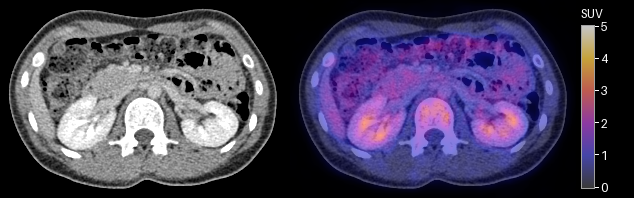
FDG PET/CT, axial view; CT on the left, PET fused with CT on the right.
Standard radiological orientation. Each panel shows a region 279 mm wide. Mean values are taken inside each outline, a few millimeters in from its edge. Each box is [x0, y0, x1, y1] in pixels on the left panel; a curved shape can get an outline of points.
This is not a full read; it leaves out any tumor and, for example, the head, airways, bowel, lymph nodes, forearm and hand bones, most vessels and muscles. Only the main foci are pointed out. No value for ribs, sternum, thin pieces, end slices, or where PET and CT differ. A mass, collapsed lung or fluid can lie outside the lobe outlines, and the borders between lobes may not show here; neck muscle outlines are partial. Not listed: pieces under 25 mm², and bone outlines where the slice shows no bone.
Abdominal level.
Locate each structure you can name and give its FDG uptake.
The gallbladder is at [56, 45, 61, 52]. Left kidney, [182, 100, 238, 145], SUVmean 2.1. The right kidney is at [57, 96, 115, 149], SUVmean 2.2. Liver, [30, 66, 53, 138], SUVmean 1.6. Pancreas, [102, 68, 136, 82], SUVmean 1.8. Aorta at [147, 83, 161, 98]. Inferior vena cava at [113, 83, 133, 98]. Left deep back muscles [151, 145, 213, 176]: SUVmean 0.6. Right deep back muscles [79, 150, 141, 178]: SUVmean 0.6. Left psoas: [167, 109, 178, 135]. Right psoas: [113, 117, 121, 135]. The vertebra is at [110, 97, 176, 155], SUVmean 2.1. Right ribs at [33, 53, 43, 65] and [22, 71, 27, 85] and [28, 113, 36, 129] and [62, 148, 78, 156]. Left ribs at [242, 54, 252, 65] and [256, 80, 261, 93] and [250, 114, 255, 129] and [222, 142, 233, 150].